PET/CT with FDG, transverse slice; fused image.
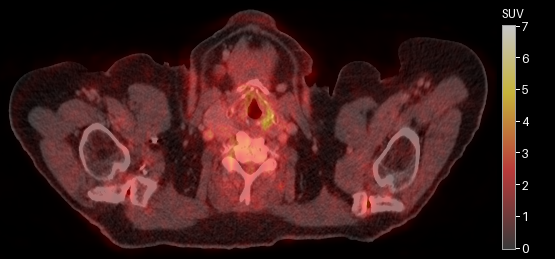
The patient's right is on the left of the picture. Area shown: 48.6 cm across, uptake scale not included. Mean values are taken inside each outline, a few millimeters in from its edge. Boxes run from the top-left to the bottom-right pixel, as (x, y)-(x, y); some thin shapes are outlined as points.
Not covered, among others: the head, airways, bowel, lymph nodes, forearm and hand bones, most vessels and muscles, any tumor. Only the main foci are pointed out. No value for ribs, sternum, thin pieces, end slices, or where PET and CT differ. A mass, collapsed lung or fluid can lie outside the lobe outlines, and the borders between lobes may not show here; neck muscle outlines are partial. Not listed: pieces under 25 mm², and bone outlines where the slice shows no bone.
Level of the middle cervical spine.
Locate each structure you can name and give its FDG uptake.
Structures:
- Left lobe of the thyroid: (275, 115)-(285, 133)
- Left paraspinal muscles (part): (254, 175)-(278, 205); mean SUV 1.6
- Right paraspinal muscles (part): (211, 177)-(236, 203); mean SUV 1.8
- Left clavicle: (352, 192)-(367, 214); mean SUV 1.9
- Right clavicle: (129, 176)-(156, 206); mean SUV 1.4
- Left humerus: (373, 126)-(419, 194); mean SUV 0.8
- Right humerus: (79, 123)-(129, 182); mean SUV 0.8
- Left scapula: (368, 188)-(403, 211); mean SUV 1.4
- Right scapula: (89, 179)-(129, 203); mean SUV 1.3
- Cervical vertebrae (parts of two levels): (234, 132)-(267, 160) and (222, 144)-(232, 152) and (270, 149)-(278, 156) and outline (227, 157) (235, 160) (247, 175) (255, 173) (265, 161) (271, 158) (275, 160) (275, 168) (260, 171) (253, 178) (247, 203) (244, 199) (240, 200) (245, 188) (245, 178) (236, 169) (228, 171) (225, 168) (222, 160); mean SUV 3.1
A focus of increased uptake lies in the middle of the neck, left of the midline, in front of the spine, at (263, 109)-(273, 128); SUV up to 4.5 here.